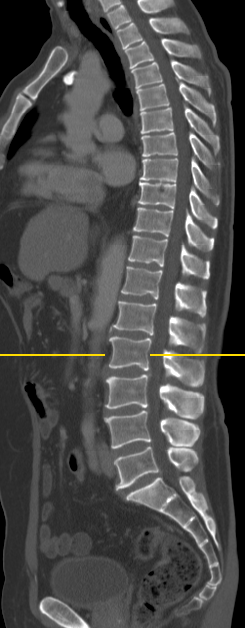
Sagittal CT along the spine; the yellow line, broken over the vertebra, marks the level of the next picture.
The line runs through the body of L2.
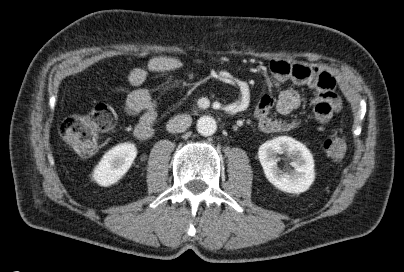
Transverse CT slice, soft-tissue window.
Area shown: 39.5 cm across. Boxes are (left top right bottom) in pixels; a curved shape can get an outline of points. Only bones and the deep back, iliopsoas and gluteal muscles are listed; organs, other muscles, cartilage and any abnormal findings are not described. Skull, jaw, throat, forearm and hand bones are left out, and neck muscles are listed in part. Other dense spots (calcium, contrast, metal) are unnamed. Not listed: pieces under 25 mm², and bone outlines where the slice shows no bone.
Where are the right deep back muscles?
At (110 205 188 244).
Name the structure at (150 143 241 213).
L2 vertebra.
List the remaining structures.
Part of L1: (189 227 194 235)
Left psoas: (224 148 251 196)
Right psoas: (147 142 171 190)
Left deep back muscles: (199 208 277 247)